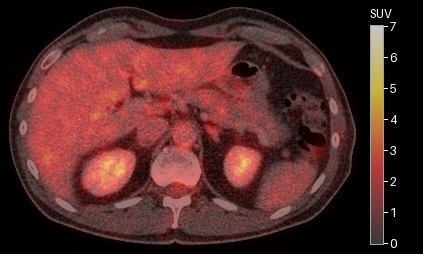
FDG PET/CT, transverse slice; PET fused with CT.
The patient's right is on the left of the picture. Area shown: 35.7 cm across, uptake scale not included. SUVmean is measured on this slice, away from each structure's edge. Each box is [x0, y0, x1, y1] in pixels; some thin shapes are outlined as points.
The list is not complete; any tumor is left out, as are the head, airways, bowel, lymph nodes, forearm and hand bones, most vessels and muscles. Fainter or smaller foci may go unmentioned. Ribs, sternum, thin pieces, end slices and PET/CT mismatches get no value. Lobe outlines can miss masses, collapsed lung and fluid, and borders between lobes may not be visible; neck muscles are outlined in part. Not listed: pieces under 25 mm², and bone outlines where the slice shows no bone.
Abdomen.
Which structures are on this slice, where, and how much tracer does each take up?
Structures:
- Left adrenal gland: [206, 125, 221, 141]
- Right adrenal gland: [136, 136, 153, 148]
- Left kidney: [223, 145, 259, 186]; SUVmean 2.9
- Right kidney: [83, 150, 135, 195]; SUVmean 3.0
- Liver: [28, 39, 244, 200]; SUVmean 2.2
- Pancreas: outline 189,90 213,90 228,102 250,102 256,109 265,110 284,124 289,135 278,146 271,146 259,124 240,121 235,126 222,126 211,120 204,108 183,95; SUVmean 1.6
- Spleen: [256, 156, 316, 209]; SUVmean 1.4
- Stomach: [219, 61, 270, 112]; SUVmean 1.0
- Aorta: [173, 124, 196, 146]; SUVmean 2.0
- Inferior vena cava: [137, 116, 167, 140]; SUVmean 1.7
- Portal and splenic vein: [122, 98, 148, 111] and [236, 122, 267, 144]
- Left deep back muscles: [182, 202, 256, 232]; SUVmean 0.7
- Right deep back muscles: [96, 204, 170, 231]; SUVmean 0.6
- Vertebra: [151, 149, 199, 186] and [163, 196, 188, 226]; SUVmean 1.7
- Right ribs: [42, 52, 59, 68] and [28, 89, 35, 101] and [20, 122, 25, 134] and [28, 161, 38, 178] and [117, 197, 141, 207] and [57, 199, 75, 211]
- Left ribs: [312, 62, 322, 75] and [330, 99, 336, 112] and [333, 133, 338, 146] and [311, 176, 324, 192] and [213, 198, 235, 209] and [270, 207, 289, 217]